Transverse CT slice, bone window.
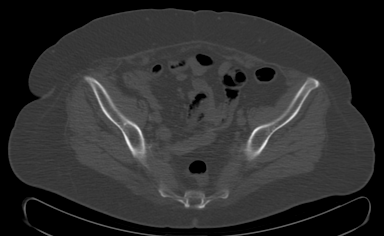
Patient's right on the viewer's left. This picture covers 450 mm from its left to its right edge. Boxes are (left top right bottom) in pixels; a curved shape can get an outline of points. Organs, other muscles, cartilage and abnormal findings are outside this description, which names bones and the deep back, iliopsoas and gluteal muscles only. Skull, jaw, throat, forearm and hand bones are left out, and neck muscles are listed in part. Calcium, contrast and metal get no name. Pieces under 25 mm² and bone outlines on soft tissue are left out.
Pelvis.
| Structure | Location |
|---|---|
| left iliac bone | outline 308,78 315,79 318,86 309,92 295,116 271,134 260,153 251,160 246,159 244,148 253,130 279,117 |
| right iliac bone | outline 85,76 96,80 117,108 139,128 145,145 145,165 133,156 121,130 102,111 93,90 84,80 |
| sacrum | outline 160,184 179,197 183,197 187,191 201,192 205,197 210,197 224,188 228,190 228,194 225,198 210,200 201,208 194,206 197,203 195,200 191,200 186,207 176,199 162,196 158,190 |
| left gluteus maximus | outline 310,149 317,150 318,154 310,169 271,180 241,198 232,195 241,182 265,167 |
| right gluteus maximus | outline 72,138 94,146 115,162 149,181 158,192 159,200 150,201 84,164 71,147 |
| left gluteus medius | (266 97 326 159) |
| right gluteus medius | outline 77,90 82,94 99,126 127,151 126,158 120,158 72,131 68,123 68,101 |
| left gluteus minimus | outline 313,92 313,99 297,122 289,129 277,134 278,130 297,114 305,99 |
| right gluteus minimus | outline 83,85 89,88 99,107 120,135 110,131 95,115 82,89 |
| left iliopsoas muscle | outline 296,83 301,85 300,90 280,115 256,126 249,122 246,116 249,109 274,103 288,87 |
| right iliopsoas muscle | (102 79 146 124) |